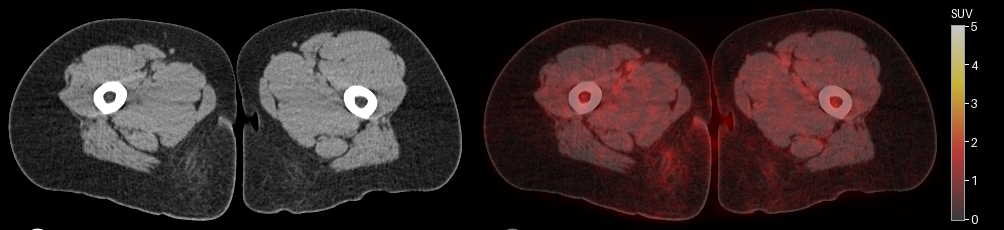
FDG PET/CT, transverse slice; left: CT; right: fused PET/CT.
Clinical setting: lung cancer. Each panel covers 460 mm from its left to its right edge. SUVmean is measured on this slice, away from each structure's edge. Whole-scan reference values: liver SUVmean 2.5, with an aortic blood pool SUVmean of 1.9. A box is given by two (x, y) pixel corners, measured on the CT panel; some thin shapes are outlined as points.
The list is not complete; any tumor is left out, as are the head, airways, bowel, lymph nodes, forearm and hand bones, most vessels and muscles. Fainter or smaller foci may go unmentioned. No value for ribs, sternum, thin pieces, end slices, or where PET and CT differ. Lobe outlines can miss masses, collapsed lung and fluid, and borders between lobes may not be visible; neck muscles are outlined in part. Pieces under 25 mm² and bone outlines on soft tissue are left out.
Upper thighs.
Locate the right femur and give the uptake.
At (94, 81)-(126, 113); SUVmean 1.1.
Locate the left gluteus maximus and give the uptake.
At (340, 127)-(393, 168); SUVmean 0.6.
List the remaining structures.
Right gluteus maximus: (86, 126)-(150, 168); SUVmean 0.6
Left femur: (344, 85)-(376, 117); SUVmean 1.1